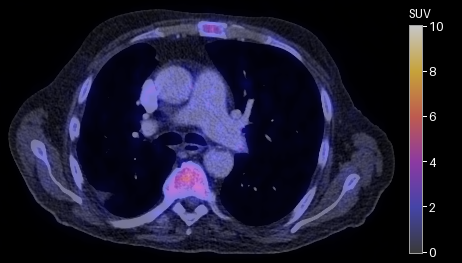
18F-FDG PET/CT, transverse slice; PET fused with CT.
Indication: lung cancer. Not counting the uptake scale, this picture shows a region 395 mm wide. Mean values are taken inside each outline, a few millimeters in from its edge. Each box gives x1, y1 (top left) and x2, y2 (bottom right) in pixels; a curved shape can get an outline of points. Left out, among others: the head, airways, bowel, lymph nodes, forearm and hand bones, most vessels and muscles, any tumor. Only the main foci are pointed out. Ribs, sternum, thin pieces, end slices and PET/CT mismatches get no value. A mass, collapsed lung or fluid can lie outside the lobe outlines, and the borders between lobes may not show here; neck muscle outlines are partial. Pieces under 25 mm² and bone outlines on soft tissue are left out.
The slice passes through the chest.
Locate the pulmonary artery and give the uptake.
At x1=171 y1=71 x2=242 y2=148; SUVmean about 1.6.
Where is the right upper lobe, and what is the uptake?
At x1=79 y1=43 x2=168 y2=197; SUVmean about 0.4.
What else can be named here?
Right lower lobe: outline 169,149 173,152 173,162 159,196 150,207 128,216 106,207 103,198 127,194 144,182; SUVmean about 0.3
Aorta: x1=156 y1=66 x2=192 y2=102 and x1=203 y1=149 x2=233 y2=177; SUVmean about 1.5
Left upper lobe: x1=206 y1=40 x2=322 y2=176; SUVmean about 0.4
Left scapula: outline 351,174 356,174 358,180 332,208 302,224 294,231 291,230 297,222 310,218 330,206 340,195 345,180
Vertebrae (parts of two levels): x1=169 y1=161 x2=210 y2=199 and x1=174 y1=203 x2=184 y2=210 and x1=196 y1=205 x2=205 y2=211 and x1=174 y1=208 x2=207 y2=224; SUVmean about 3.8
Left deep back muscles: x1=196 y1=220 x2=232 y2=239; SUVmean about 0.5
Right deep back muscles: x1=153 y1=217 x2=182 y2=236; SUVmean about 0.8
Right scapula: outline 33,140 44,145 53,177 63,187 79,196 80,203 64,192 52,179 46,164 35,155 31,148
Right ribs: x1=132 y1=29 x2=159 y2=40 and x1=79 y1=78 x2=90 y2=104 and x1=69 y1=118 x2=78 y2=139 and x1=71 y1=157 x2=82 y2=190 and outline 165,194 171,197 172,203 150,221 134,226 116,225 116,222 133,220 151,211 162,202
Sternum: x1=197 y1=21 x2=228 y2=37
Left ribs: x1=266 y1=38 x2=302 y2=62 and x1=322 y1=91 x2=330 y2=120 and x1=319 y1=141 x2=327 y2=168 and x1=285 y1=189 x2=313 y2=225 and x1=208 y1=196 x2=227 y2=218
Left lower lobe: x1=222 y1=154 x2=309 y2=224; SUVmean about 0.3